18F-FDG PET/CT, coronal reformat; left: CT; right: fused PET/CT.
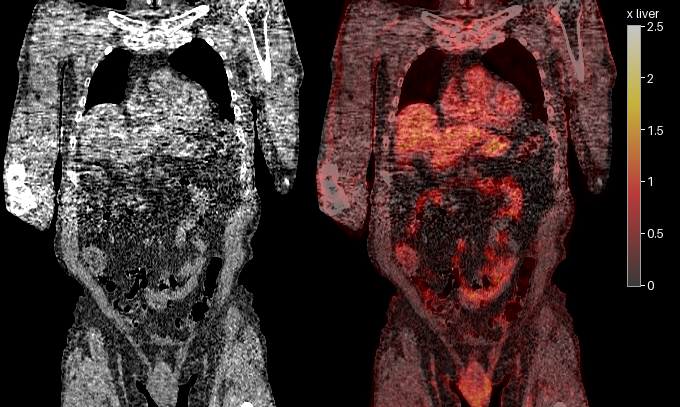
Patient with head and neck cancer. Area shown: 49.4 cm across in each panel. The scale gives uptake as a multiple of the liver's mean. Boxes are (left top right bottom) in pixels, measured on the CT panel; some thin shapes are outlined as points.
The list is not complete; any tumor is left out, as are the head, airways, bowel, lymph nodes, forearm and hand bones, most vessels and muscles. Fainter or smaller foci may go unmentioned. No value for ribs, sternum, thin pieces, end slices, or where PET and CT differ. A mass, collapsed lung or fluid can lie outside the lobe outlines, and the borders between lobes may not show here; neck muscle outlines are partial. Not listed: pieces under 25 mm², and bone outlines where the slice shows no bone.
The plane lies in the front part of the trunk.
| Structure | Location | Uptake |
|---|---|---|
| liver | (80 105 178 164) | here 1.0 times the whole liver's mean |
| middle lobe of the right lung | (85 83 125 110) | about 0.2 x liver |
| upper lobe of the left lung | (168 41 232 123) | about 0.1 x liver |
| upper lobe of the right lung | (91 51 129 84) | about 0.2 x liver |
| pancreas | (154 168 165 178) | - |
| stomach with its contents | (166 138 195 160) and (115 163 139 176) | about 0.9 x liver |
| heart muscle | (172 82 209 122) | about 0.5 x liver |
| right atrium | (127 89 151 116) | about 0.8 x liver |
| left ventricle | (181 89 204 116) | about 0.8 x liver |
| right ventricle | (143 73 192 126) | about 0.8 x liver |
| pulmonary artery | (154 70 166 74) | - |
| left clavicle | (162 6 207 36) | about 0.5 x liver |
| right clavicle | (108 12 145 36) | about 0.4 x liver |
| left femur | (240 401 252 406) | - |
| left humerus | (238 0 270 82) | about 0.2 x liver |
| right humerus | (7 163 31 198) | about 0.3 x liver |
| sternum | (135 29 171 49) | - |
| right ribs | (105 47 111 53) and (92 63 97 69) and (85 78 89 87) and (80 97 85 106) and (75 113 81 122) and (71 138 75 148) and (70 171 75 182) | - |
| left ribs | (183 32 190 41) and (206 38 212 44) and (220 53 225 59) and (226 70 231 78) and (231 91 235 100) and (233 107 239 116) and (237 129 243 140) and (241 163 245 176) | - |